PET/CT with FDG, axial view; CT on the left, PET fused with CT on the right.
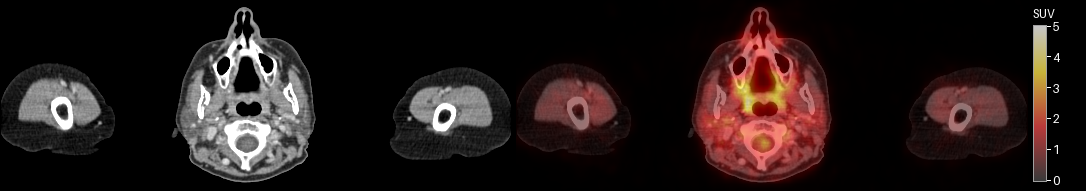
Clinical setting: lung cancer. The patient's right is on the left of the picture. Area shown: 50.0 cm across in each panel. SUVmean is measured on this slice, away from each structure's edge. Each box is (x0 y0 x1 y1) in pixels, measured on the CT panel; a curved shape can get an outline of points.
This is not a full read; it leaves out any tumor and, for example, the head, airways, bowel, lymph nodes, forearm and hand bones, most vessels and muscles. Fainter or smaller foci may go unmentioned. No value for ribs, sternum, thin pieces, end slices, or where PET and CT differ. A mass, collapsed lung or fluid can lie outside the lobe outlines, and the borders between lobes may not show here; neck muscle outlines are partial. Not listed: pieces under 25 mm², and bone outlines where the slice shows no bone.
Level of the upper cervical spine.
| Structure | Location | Uptake |
|---|---|---|
| left humerus | (433 103 455 130) | mean SUV 0.5 |
| right humerus | (51 96 72 128) | mean SUV 0.6 |
| cervical vertebra | outline 244,120 270,127 262,148 248,160 250,170 241,168 240,155 229,145 224,130 229,124 | mean SUV 1.8 |
There is a focus of increased uptake at the level of the upper neck, right of the midline, in front of the spine (SUV up to 4.4 here), at (229 96 235 109).